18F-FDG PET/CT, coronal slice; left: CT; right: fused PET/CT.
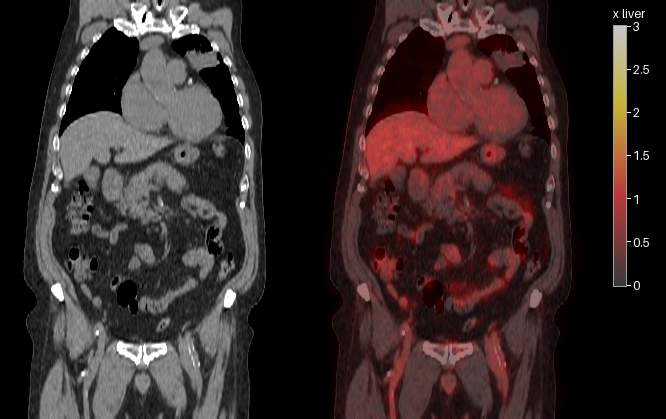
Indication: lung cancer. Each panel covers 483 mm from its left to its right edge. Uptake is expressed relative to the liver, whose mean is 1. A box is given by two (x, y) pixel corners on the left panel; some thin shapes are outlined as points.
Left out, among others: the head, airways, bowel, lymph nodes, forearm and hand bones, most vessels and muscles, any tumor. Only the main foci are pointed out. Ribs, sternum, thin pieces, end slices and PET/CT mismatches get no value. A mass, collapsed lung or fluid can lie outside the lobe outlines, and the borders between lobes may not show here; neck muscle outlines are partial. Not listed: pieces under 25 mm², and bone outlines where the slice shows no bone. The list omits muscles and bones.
The plane lies in the front part of the trunk.
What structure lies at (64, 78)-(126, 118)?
Right middle lobe, mean uptake 0.3 times the liver's.
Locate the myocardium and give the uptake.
Outline (189, 84) (202, 84) (203, 88) (208, 88) (221, 106) (221, 124) (218, 125) (214, 133) (210, 133) (209, 137) (204, 137) (203, 140) (185, 140) (184, 137) (177, 137) (177, 134) (172, 133) (167, 124) (166, 109) (169, 109) (169, 112) (172, 113) (175, 124) (182, 131) (186, 131) (187, 134) (200, 134) (201, 131) (206, 131) (207, 128) (214, 124) (216, 118) (215, 109) (211, 100) (204, 93) (192, 93) (191, 96) (180, 96) (178, 93) (179, 88) (188, 88); mean uptake 0.4 times the liver's.
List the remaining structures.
Right external iliac or femoral artery: (94, 322)-(101, 337)
Left external iliac or femoral artery: (186, 331)-(199, 365)
Pancreas: (120, 163)-(185, 218); mean uptake 0.4 times the liver's
Right external iliac or femoral vein: (96, 331)-(106, 359)
Left femoral vein: (178, 338)-(191, 365); mean uptake 0.6 times the liver's
Stomach: (174, 144)-(199, 165); mean uptake 0.8 times the liver's
Left upper lobe: outline (217, 53) (221, 56) (223, 65) (228, 69) (238, 106) (240, 121) (238, 124) (233, 124) (232, 127) (226, 124) (226, 116) (220, 100) (214, 96) (210, 84) (200, 74) (203, 69) (215, 69) (216, 66) (222, 65) and (173, 34)-(211, 55); mean uptake 0.2 times the liver's
Left lower lobe: (227, 122)-(243, 140)
Portal and splenic vein: (143, 184)-(159, 190) and (114, 147)-(119, 149)
Aorta: (140, 47)-(172, 102); mean uptake 0.7 times the liver's
Right atrium: (121, 75)-(164, 130); mean uptake 0.7 times the liver's
Pulmonary artery: (166, 59)-(184, 83); mean uptake 0.7 times the liver's
Left ventricle: (167, 94)-(215, 133); mean uptake 0.6 times the liver's
Right lower lobe: (59, 119)-(71, 133)
Liver: (60, 109)-(172, 180); here 0.9 times the whole liver's mean
Right upper lobe: (75, 28)-(136, 80); mean uptake 0.2 times the liver's
Gallbladder: (83, 166)-(98, 183); mean uptake 0.3 times the liver's